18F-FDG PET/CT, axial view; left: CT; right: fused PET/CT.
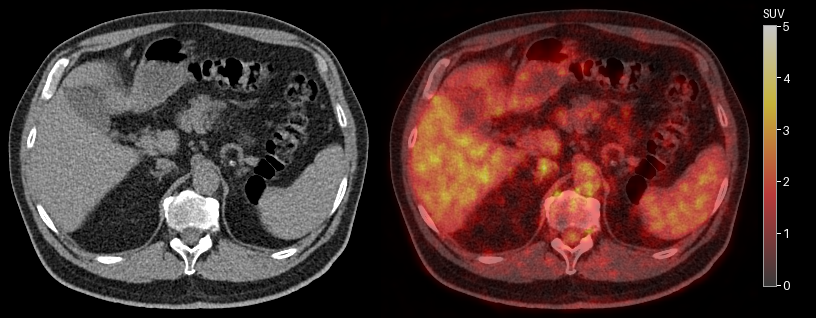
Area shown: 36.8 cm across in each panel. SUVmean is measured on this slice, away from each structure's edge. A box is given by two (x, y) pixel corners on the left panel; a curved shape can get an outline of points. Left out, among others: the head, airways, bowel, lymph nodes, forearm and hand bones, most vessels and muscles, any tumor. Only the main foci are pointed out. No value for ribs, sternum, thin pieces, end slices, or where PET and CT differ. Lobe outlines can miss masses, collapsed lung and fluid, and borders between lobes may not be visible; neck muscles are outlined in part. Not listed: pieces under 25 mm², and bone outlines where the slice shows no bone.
Abdominal level.
Anatomy and uptake:
- Right adrenal gland: (150, 169)-(169, 180)
- Gallbladder: (65, 87)-(113, 137); SUVmean 1.5, below the liver
- Liver: (31, 61)-(139, 231) and (147, 130)-(178, 154); SUVmean 2.5
- Pancreas: (176, 98)-(221, 131)
- Spleen: (257, 144)-(343, 238); SUVmean 2.1, below the liver
- Stomach: (130, 36)-(192, 111); SUVmean 1.3, below the liver
- Aorta: (193, 164)-(219, 194); SUVmean 2.5, similar to the liver
- Inferior vena cava: (156, 158)-(175, 169)
- Portal and splenic vein: (139, 135)-(158, 149)
- Left deep back muscles: (197, 249)-(272, 280); SUVmean 1.0
- Right deep back muscles: (114, 249)-(183, 278); SUVmean 1.0
- Vertebrae (parts of two levels): (176, 192)-(218, 231) and (200, 235)-(210, 243) and (171, 238)-(179, 241) and outline (171, 242) (176, 244) (179, 242) (190, 249) (210, 242) (210, 248) (196, 256) (193, 272) (188, 274) (185, 272) (187, 264) (184, 256) (171, 246); SUVmean 1.4
- Right ribs: (43, 81)-(50, 97) and (28, 127)-(35, 146) and (37, 204)-(56, 231) and (96, 256)-(119, 262)
- Left ribs: (336, 104)-(346, 125) and (333, 178)-(346, 211) and (273, 249)-(296, 257)